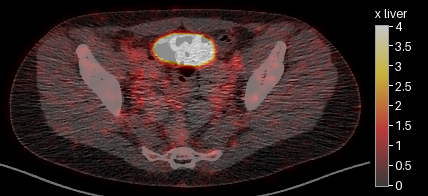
FDG PET/CT, transverse slice; fused image.
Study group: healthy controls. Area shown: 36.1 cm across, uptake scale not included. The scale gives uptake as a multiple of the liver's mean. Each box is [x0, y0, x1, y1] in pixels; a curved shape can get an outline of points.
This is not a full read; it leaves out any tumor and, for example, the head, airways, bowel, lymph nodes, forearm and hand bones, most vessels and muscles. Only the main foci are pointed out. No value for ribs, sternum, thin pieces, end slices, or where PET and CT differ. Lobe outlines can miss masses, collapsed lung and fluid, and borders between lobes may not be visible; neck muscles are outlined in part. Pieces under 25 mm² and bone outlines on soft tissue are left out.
Pelvic level.
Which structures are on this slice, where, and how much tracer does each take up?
Left external iliac artery: [233, 49, 240, 59]. Right external iliac artery: [121, 46, 131, 56]. The left external iliac vein is at [228, 58, 238, 79]. Right external iliac vein at [128, 55, 138, 73]. Left gluteus maximus outline 315,103 321,104 321,114 311,127 267,143 231,165 222,162 225,151 248,132: mean uptake 0.2 times the liver's. Right gluteus maximus outline 45,111 67,115 124,138 140,151 146,165 136,167 111,151 65,136 51,125: mean uptake 0.2 times the liver's. Left gluteus medius, [267, 37, 332, 114], mean uptake 0.3 times the liver's. Right gluteus medius outline 45,43 54,46 61,79 93,111 106,118 106,122 45,110 38,83 39,51: mean uptake 0.3 times the liver's. Left gluteus minimus, [276, 40, 301, 94], mean uptake 0.3 times the liver's. Right gluteus minimus outline 61,41 67,41 72,47 78,74 97,95 100,105 79,93 65,77 59,60: mean uptake 0.3 times the liver's. The left iliopsoas is at [238, 24, 285, 71], mean uptake 0.3 times the liver's. Right iliopsoas, [76, 31, 126, 76], mean uptake 0.4 times the liver's. The left ilium is at [245, 41, 286, 110], mean uptake 0.4 times the liver's. The right ilium is at [76, 44, 120, 114], mean uptake 0.3 times the liver's. The sacrum is at [142, 148, 220, 168], mean uptake 0.3 times the liver's.
Further areas of uptake in the abdomen or pelvis: [153, 33, 214, 66]; peak above 4 times the liver's mean, the top of the scale.